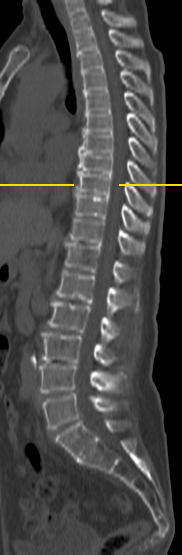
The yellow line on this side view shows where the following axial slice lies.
Level: T9.
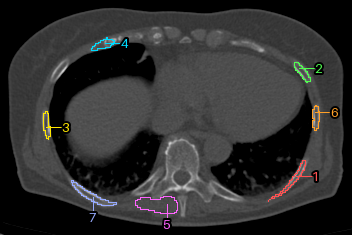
CT, axial slice, bone window.
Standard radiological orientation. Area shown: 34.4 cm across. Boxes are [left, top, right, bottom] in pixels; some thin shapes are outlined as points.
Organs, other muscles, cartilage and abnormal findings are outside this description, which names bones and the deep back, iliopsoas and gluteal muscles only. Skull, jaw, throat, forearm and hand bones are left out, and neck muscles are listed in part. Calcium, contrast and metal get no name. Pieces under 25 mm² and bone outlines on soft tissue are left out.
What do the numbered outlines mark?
1: left 8th rib
2: left 6th rib
3: right 7th rib
4: right 5th rib
5: right deep back muscles
6: left 7th rib
7: right 8th rib
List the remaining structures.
Part of T8: [177, 196, 187, 215]
T9 vertebra: [152, 139, 211, 201]
Left 5th rib: [251, 43, 265, 52]
Left 9th rib: [208, 180, 242, 200]
Right 6th rib: [51, 60, 67, 82]
Right 9th rib: outline 160,168 162,168 162,173 151,190 140,195 133,195 133,191
Sternum: [181, 37, 188, 41]
Left deep back muscles: [188, 194, 230, 213]